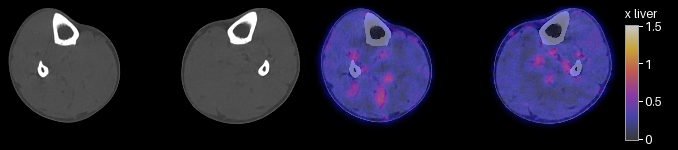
FDG PET/CT, axial slice (bone window); left: CT; right: fused PET/CT.
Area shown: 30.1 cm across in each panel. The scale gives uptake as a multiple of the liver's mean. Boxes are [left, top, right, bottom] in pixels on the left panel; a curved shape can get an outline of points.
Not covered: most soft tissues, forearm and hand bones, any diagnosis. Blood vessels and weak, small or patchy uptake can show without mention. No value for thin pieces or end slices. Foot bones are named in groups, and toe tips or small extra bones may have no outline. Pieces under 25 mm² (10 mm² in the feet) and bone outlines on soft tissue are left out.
The slice passes through the lower legs.
Left fibula at [258, 59, 269, 76]. The right fibula is at [37, 60, 48, 78]. The left tibia is at [227, 11, 257, 45], mean uptake 0.1 times the liver's. The right tibia is at [51, 13, 79, 45], mean uptake 0.1 times the liver's.